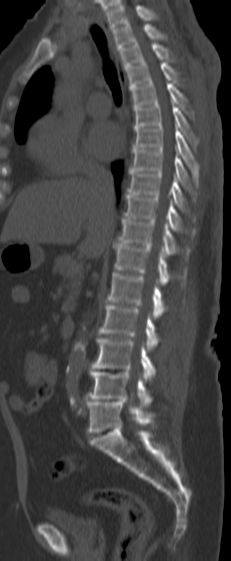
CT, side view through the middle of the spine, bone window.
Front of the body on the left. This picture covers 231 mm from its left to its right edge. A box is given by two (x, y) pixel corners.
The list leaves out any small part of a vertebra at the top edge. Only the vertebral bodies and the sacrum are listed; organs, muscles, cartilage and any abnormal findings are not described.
[{"structure": "T1", "location": "(107, 9)-(125, 25)"}, {"structure": "T2", "location": "(113, 27)-(132, 44)"}, {"structure": "T3", "location": "(121, 47)-(141, 64)"}, {"structure": "T4", "location": "(127, 66)-(148, 83)"}, {"structure": "T5", "location": "(133, 85)-(156, 104)"}, {"structure": "T6", "location": "(136, 108)-(161, 125)"}, {"structure": "T7", "location": "(136, 129)-(162, 146)"}, {"structure": "T8", "location": "(135, 150)-(162, 170)"}, {"structure": "T9", "location": "(132, 174)-(159, 194)"}, {"structure": "T10", "location": "(127, 197)-(156, 218)"}, {"structure": "T11", "location": "(122, 222)-(151, 242)"}, {"structure": "T12", "location": "(117, 246)-(145, 269)"}, {"structure": "L1", "location": "(110, 274)-(141, 302)"}, {"structure": "L2", "location": "(103, 306)-(135, 332)"}, {"structure": "L3", "location": "(97, 339)-(131, 368)"}, {"structure": "L4", "location": "(94, 372)-(128, 398)"}, {"structure": "L5", "location": "(90, 402)-(120, 431)"}, {"structure": "sacrum and coccyx", "location": "(90, 426)-(191, 548)"}]